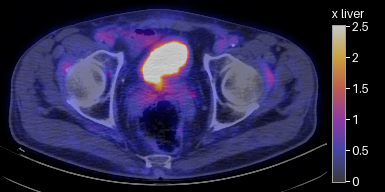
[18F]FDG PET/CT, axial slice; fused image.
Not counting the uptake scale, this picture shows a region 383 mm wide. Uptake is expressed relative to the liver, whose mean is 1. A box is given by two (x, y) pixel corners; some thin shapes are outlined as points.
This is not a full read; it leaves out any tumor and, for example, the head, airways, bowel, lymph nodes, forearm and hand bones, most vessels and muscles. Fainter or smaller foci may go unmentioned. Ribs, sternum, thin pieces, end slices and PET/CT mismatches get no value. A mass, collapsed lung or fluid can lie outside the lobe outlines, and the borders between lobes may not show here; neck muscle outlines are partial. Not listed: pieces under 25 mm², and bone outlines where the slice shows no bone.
The slice passes through the pelvis.
Urinary bladder, (138, 37)-(192, 88), peak above 2.5 times the liver's mean, the top of the scale. Left external iliac or femoral artery: (228, 37)-(237, 46). The right external iliac or femoral artery is at (95, 33)-(104, 41). The left external iliac or femoral vein is at (213, 40)-(227, 53). Right external iliac or femoral vein at (105, 38)-(113, 47). Left gluteus maximus, outline (296, 113) (301, 114) (301, 124) (290, 137) (234, 153) (201, 166) (183, 165) (185, 161) (214, 144), mean uptake 0.3 times the liver's. The right gluteus maximus is at outline (27, 111) (107, 140) (130, 156) (135, 161) (135, 167) (125, 168) (87, 151) (54, 145) (33, 137) (26, 130) (23, 121), mean uptake 0.3 times the liver's. Left gluteus medius, (278, 65)-(309, 115), mean uptake 0.3 times the liver's. The right gluteus medius is at (15, 59)-(44, 112), mean uptake 0.3 times the liver's. Left gluteus minimus (264, 60)-(288, 109): mean uptake 0.3 times the liver's. Right gluteus minimus, (41, 65)-(68, 109), mean uptake 0.3 times the liver's. The left iliopsoas is at (232, 40)-(268, 59), mean uptake 0.3 times the liver's. The right iliopsoas is at (62, 33)-(98, 52), mean uptake 0.3 times the liver's. The left hip bone around the acetabulum is at (204, 54)-(258, 130), mean uptake 0.2 times the liver's. Right hip bone around the acetabulum (69, 50)-(122, 127): mean uptake 0.3 times the liver's. Coccyx or lowest sacrum: (140, 155)-(171, 167). Left femur (222, 66)-(262, 105): mean uptake 0.1 times the liver's. Right femur (65, 63)-(104, 102): mean uptake 0.2 times the liver's.